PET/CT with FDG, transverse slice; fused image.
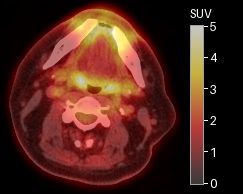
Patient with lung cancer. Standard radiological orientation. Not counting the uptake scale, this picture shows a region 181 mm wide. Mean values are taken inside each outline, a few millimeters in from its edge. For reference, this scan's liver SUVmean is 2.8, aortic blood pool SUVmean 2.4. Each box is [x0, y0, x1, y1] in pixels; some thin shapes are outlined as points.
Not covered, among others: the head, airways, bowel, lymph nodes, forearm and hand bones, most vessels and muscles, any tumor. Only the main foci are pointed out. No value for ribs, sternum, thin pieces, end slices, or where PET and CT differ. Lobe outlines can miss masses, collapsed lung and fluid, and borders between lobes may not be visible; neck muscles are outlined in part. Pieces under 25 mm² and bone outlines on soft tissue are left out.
Level of the upper cervical spine.
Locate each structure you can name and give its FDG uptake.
Anatomy and uptake:
Cervical vertebrae (parts of two levels): [63, 97, 108, 130] and [86, 140, 91, 147]; mean SUV 2.0
A focus of increased uptake lies at the level of the upper neck, near the midline, in front of the spine, at [75, 75, 87, 86]; peak above the display maximum of SUV 5. There is a focus of increased uptake at the level of the upper neck, over 4 cm in front of the spine (SUV up to 4.6 here), at [87, 24, 120, 48]. There is a focus of increased uptake at the level of the upper neck, left of the midline, in front of the spine (SUV up to 4.4 here), at [104, 84, 116, 91].